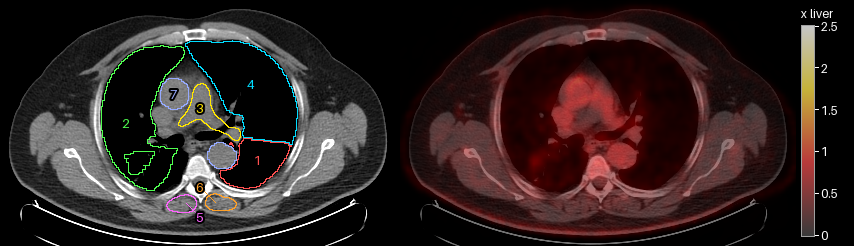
PET/CT with FDG, transverse slice; CT on the left, PET fused with CT on the right.
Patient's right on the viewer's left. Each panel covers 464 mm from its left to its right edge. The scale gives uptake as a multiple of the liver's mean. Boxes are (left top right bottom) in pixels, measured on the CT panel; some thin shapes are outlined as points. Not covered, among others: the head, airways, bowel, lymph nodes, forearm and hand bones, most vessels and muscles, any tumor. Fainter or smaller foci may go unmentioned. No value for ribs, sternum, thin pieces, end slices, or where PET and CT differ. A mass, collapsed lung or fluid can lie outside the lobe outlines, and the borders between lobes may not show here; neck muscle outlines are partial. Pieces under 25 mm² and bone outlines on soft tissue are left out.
Chest.
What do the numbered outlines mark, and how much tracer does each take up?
1: left lower lobe, mean uptake 0.2 times the liver's
2: right upper lobe, mean uptake 0.2 times the liver's
3: pulmonary artery, mean uptake 0.7 times the liver's
4: left upper lobe, mean uptake 0.2 times the liver's
5: right deep back muscles, mean uptake 0.3 times the liver's
6: left deep back muscles, mean uptake 0.3 times the liver's
7: aorta, mean uptake 0.8 times the liver's
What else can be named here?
Right lower lobe: outline 178,148 187,155 187,158 177,181 155,190 168,177
Left scapula: outline 327,139 333,140 333,144 322,152 316,166 309,173 299,178 293,184 289,194 285,195 285,192 296,179 312,168 319,157 322,143
Right scapula: outline 68,148 72,148 76,151 84,169 106,189 87,176 77,158 68,157 64,153 64,150 and (108 190 122 199)
Sternum: (183 29 205 40)
Vertebrae (parts of two levels): (186 156 210 178) and (204 182 211 189) and (187 184 194 190) and (187 190 209 201)
Right ribs: (94 91 101 153) and (163 175 187 197) and (113 178 140 197)
Left ribs: (292 78 303 113) and (288 137 302 168) and outline 213,173 217,180 233,189 246,191 264,189 264,192 258,196 228,194 212,182